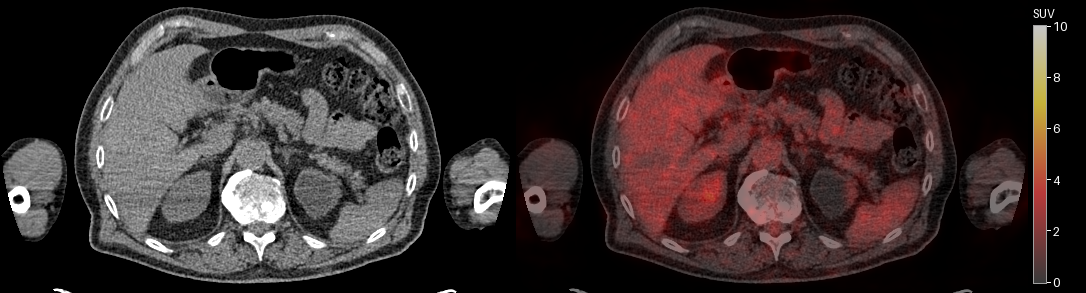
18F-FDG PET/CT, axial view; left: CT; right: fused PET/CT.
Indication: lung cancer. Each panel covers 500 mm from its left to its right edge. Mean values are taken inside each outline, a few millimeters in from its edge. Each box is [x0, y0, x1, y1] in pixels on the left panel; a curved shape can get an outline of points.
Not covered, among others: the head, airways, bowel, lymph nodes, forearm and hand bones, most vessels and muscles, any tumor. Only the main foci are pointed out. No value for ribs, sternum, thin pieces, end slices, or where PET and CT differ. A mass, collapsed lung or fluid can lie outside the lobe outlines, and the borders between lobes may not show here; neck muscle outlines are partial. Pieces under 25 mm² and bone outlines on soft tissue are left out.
Abdomen.
| Structure | Location | Uptake |
|---|---|---|
| left adrenal | [280, 147, 297, 163] | - |
| right adrenal | [200, 156, 214, 161] | - |
| left kidney | [294, 169, 340, 215] | - |
| right kidney | [161, 170, 211, 222] | mean SUV 2.4 |
| liver | [104, 44, 230, 231] | mean SUV 2.2 |
| pancreas | [246, 96, 302, 135] and outline 317,153 327,153 331,158 348,164 352,172 357,170 364,178 364,186 352,188 349,176 320,165 314,157 | mean SUV 1.4 |
| spleen | [329, 181, 400, 242] | mean SUV 2.0 |
| stomach with its contents | [194, 47, 300, 111] | mean SUV 0.8 |
| aorta | [235, 139, 265, 169] | mean SUV 1.9 |
| IVC | [203, 141, 230, 155] | - |
| portal or splenic vein | [204, 124, 234, 138] and [278, 130, 287, 141] | - |
| left paraspinal muscles | [266, 238, 327, 266] | mean SUV 0.6 |
| right paraspinal muscles | [184, 243, 254, 268] | mean SUV 0.8 |
| left humerus | [474, 181, 505, 212] | mean SUV 0.3 |
| right humerus | [8, 186, 29, 213] | mean SUV 0.7 |
| vertebrae (parts of two levels) | [224, 170, 251, 194] and [272, 179, 279, 185] and [221, 192, 283, 223] and [244, 233, 274, 260] | mean SUV 1.3 |
| right ribs | [101, 98, 113, 118] and [97, 146, 103, 166] and [104, 195, 117, 217] and [208, 233, 223, 245] and [146, 239, 171, 251] | - |
| left ribs | [398, 87, 410, 109] and [411, 130, 416, 149] and [408, 173, 414, 194] and [368, 229, 385, 242] and [304, 236, 325, 247] | - |
On PET there is increased uptake at [191, 193, 197, 199], in or next to the right kidney (SUV up to 4.3 here).